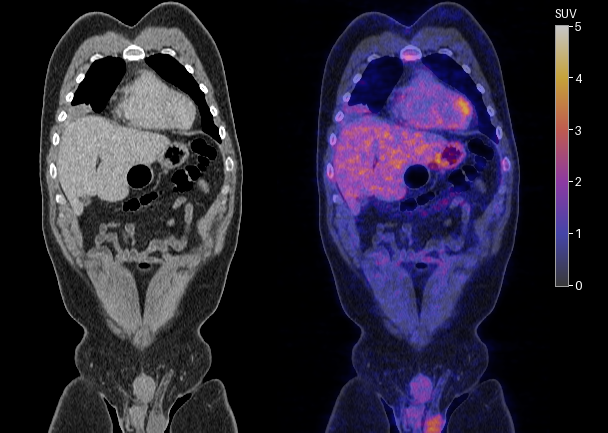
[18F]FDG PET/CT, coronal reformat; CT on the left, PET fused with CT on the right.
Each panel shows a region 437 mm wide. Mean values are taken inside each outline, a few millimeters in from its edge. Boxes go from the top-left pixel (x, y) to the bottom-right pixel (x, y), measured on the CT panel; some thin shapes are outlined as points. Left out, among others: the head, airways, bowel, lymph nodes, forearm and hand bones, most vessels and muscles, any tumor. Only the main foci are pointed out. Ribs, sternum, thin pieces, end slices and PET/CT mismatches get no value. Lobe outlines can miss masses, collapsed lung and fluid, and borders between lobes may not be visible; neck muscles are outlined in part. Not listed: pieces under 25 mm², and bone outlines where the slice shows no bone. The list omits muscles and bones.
The plane lies in the front part of the trunk.
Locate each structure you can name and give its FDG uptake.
On this slice:
- Gallbladder: (79, 193) to (90, 205)
- Liver: (56, 116) to (168, 215); SUVmean 2.1
- Right middle lobe: (71, 84) to (115, 111); SUVmean 0.6, well below the liver
- Left upper lobe: outline (154, 54) (168, 54) (171, 56) (180, 66) (184, 67) (196, 82) (203, 94) (212, 123) (217, 127) (219, 141) (203, 130) (199, 105) (194, 99) (177, 85) (163, 78) (153, 66) (145, 61) (146, 58); SUVmean 0.6, well below the liver
- Right upper lobe: (75, 56) to (123, 93); SUVmean 0.6, well below the liver
- Stomach: (154, 142) to (188, 170) and (126, 163) to (153, 188); SUVmean 1.4, below the liver
- Myocardium: (158, 90) to (196, 130); SUVmean 1.6, below the liver
- Left ventricle: (168, 97) to (191, 125); SUVmean 2.1, similar to the liver
- Right ventricle: (119, 71) to (170, 130); SUVmean 1.5, below the liver